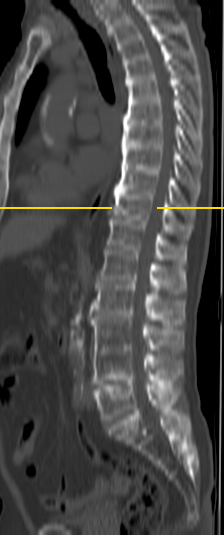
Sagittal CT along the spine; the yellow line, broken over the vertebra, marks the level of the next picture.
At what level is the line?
The slice is at T11.
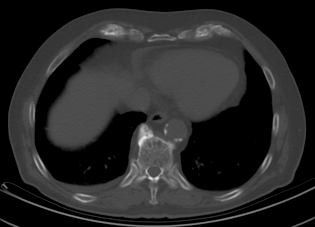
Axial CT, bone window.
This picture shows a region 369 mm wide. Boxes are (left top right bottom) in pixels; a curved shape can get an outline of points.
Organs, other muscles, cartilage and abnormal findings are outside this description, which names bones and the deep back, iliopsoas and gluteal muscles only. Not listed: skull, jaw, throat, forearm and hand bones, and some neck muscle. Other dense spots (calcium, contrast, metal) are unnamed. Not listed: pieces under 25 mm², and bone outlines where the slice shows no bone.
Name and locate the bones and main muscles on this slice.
| Structure | Location |
|---|---|
| part of T10 | (149 184 157 203) |
| T11 | (131 135 177 188) |
| left rib 7 | (263 67 274 89) |
| left rib 8 | (273 114 278 134) |
| left rib 9 | (260 154 271 172) |
| left rib 10 | (214 189 242 200) |
| left rib 11 | (171 165 191 189) |
| right rib 7 | (47 55 64 74) |
| right rib 8 | (29 103 34 124) |
| right rib 9 | (32 151 46 177) |
| right rib 10 | (73 194 95 202) |
| right rib 11 | (120 161 138 186) |
| sternum | (149 34 172 41) |
| left paraspinal muscles | (158 187 199 205) |
| right paraspinal muscles | (106 187 148 206) |